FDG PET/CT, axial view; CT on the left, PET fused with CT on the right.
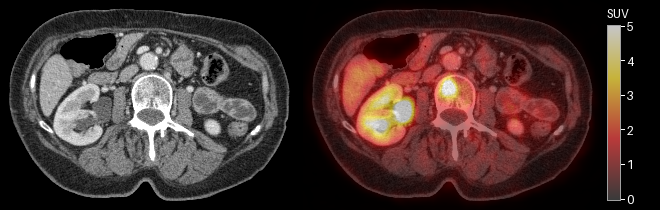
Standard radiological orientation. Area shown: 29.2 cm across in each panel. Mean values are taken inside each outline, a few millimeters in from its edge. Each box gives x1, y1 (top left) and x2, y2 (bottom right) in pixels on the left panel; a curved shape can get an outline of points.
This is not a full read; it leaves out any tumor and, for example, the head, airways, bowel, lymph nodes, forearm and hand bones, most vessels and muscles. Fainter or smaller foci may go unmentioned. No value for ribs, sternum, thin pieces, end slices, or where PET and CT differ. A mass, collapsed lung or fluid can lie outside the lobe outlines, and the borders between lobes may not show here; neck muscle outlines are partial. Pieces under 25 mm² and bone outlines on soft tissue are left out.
Abdomen.
[{"structure": "left kidney", "location": "x1=205 y1=119 x2=221 y2=135"}, {"structure": "right kidney", "location": "x1=54 y1=84 x2=102 y2=144", "uptake": "SUVmean 3.4"}, {"structure": "liver", "location": "x1=40 y1=55 x2=71 y2=115", "uptake": "SUVmean 2.2"}, {"structure": "aorta", "location": "x1=140 y1=53 x2=158 y2=69", "uptake": "SUVmean 1.8"}, {"structure": "inferior vena cava", "location": "x1=120 y1=65 x2=138 y2=81"}, {"structure": "left deep back muscles", "location": "x1=159 y1=135 x2=218 y2=181", "uptake": "SUVmean 0.8"}, {"structure": "right deep back muscles", "location": "x1=82 y1=133 x2=145 y2=174", "uptake": "SUVmean 0.8"}, {"structure": "left psoas", "location": "x1=175 y1=88 x2=191 y2=123", "uptake": "SUVmean 1.2"}, {"structure": "right psoas", "location": "x1=112 y1=88 x2=125 y2=120", "uptake": "SUVmean 1.2"}, {"structure": "vertebra", "location": "outline 148,75 161,76 168,82 171,88 168,117 191,133 170,126 155,129 153,158 149,155 148,130 131,124 134,116 149,127 165,118 163,111 154,107 143,107 135,112 132,87 137,79", "uptake": "SUVmean 2.1 away from the focus"}, {"structure": "right rib", "location": "x1=40 y1=121 x2=51 y2=132"}, {"structure": "left rib", "location": "x1=251 y1=127 x2=259 y2=134"}]
Increased uptake in or close to the right kidney lies at x1=62 y1=118 x2=86 y2=134, x1=71 y1=94 x2=86 y2=106 and x1=89 y1=100 x2=109 y2=122; brightest of these: peak above SUV 5, the top of the scale.
A focus of increased uptake lies in the spine, at x1=138 y1=79 x2=152 y2=95; peak above SUV 5, the top of the scale.